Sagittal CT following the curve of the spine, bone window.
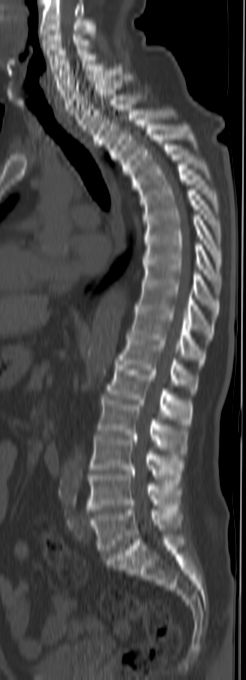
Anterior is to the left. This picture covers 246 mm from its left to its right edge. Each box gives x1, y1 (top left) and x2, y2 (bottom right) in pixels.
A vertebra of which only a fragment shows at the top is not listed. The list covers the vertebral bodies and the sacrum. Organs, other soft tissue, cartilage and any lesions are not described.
Vertebral bodies, top to bottom:
- C2: x1=40 y1=0 x2=59 y2=34 (only partly shown)
- C3: x1=42 y1=35 x2=61 y2=49
- C4: x1=49 y1=50 x2=66 y2=69
- C5: x1=56 y1=65 x2=73 y2=86
- C6: x1=63 y1=84 x2=79 y2=104
- C7: x1=70 y1=95 x2=90 y2=121
- T1: x1=87 y1=113 x2=105 y2=136
- T2: x1=102 y1=125 x2=124 y2=150
- T3: x1=117 y1=140 x2=142 y2=165
- T4: x1=129 y1=155 x2=155 y2=181
- T5: x1=138 y1=174 x2=167 y2=199
- T6: x1=145 y1=194 x2=176 y2=214
- T7: x1=145 y1=215 x2=181 y2=239
- T8: x1=146 y1=240 x2=181 y2=259
- T9: x1=144 y1=265 x2=179 y2=284
- T10: x1=141 y1=285 x2=176 y2=311
- T11: x1=132 y1=314 x2=170 y2=339
- T12: x1=123 y1=340 x2=159 y2=369
- L1: x1=109 y1=368 x2=149 y2=399
- L2: x1=98 y1=400 x2=138 y2=434
- L3: x1=91 y1=439 x2=131 y2=469
- L4: x1=90 y1=475 x2=131 y2=509
- L5: x1=94 y1=514 x2=136 y2=549
- Sacrum and coccyx: x1=107 y1=535 x2=204 y2=669